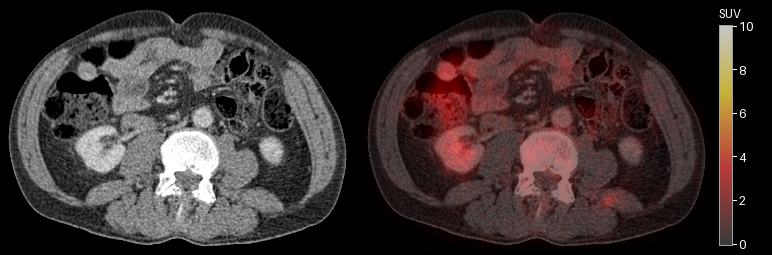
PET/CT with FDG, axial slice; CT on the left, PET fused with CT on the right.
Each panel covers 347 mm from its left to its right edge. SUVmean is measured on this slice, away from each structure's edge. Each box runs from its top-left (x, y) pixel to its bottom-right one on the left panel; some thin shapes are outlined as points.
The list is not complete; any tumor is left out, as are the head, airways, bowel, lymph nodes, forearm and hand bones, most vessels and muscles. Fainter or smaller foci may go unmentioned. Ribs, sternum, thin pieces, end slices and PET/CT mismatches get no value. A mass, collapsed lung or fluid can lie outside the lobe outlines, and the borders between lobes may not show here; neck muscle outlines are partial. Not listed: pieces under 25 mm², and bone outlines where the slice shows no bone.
Abdominal level.
Left kidney: (259, 137) to (283, 164). The right kidney is at (76, 126) to (125, 171), mean SUV 2.6. Aorta, (192, 108) to (212, 127), mean SUV 1.3. Left paraspinal muscles (189, 198) to (252, 236): mean SUV 0.5. Right paraspinal muscles, (109, 189) to (175, 234), mean SUV 0.5. The left psoas muscle is at (219, 135) to (255, 187), mean SUV 0.6. The right psoas muscle is at (121, 132) to (161, 176), mean SUV 0.5. Vertebrae (parts of two levels) (156, 131) to (217, 200) and (162, 185) to (180, 194) and (193, 189) to (208, 202): mean SUV 1.7.